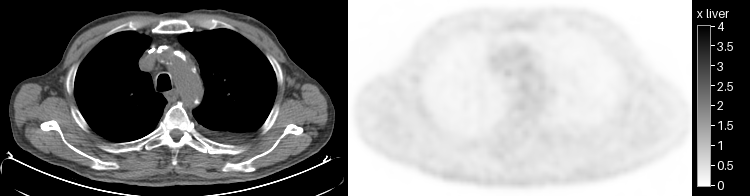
[18F]FDG PET/CT, axial slice; CT on the left, PET in inverted gray scale on the right.
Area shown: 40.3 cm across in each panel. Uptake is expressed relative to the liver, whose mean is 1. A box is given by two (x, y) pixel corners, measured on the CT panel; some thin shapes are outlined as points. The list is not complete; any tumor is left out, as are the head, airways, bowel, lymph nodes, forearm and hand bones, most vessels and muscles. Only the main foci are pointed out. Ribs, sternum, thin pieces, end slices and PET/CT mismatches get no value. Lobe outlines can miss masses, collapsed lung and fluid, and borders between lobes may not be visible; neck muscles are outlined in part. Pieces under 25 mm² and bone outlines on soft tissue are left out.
Thoracic level.
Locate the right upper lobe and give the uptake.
At (75, 30)-(166, 141); mean uptake 0.2 times the liver's.
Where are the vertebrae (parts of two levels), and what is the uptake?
At (164, 104)-(189, 129) and outline (167, 130) (173, 142) (177, 143) (187, 133) (194, 141) (200, 143) (205, 151) (198, 150) (185, 141) (178, 145) (167, 143) (150, 149) (145, 148) (149, 141) (160, 137) and (168, 142)-(186, 164); mean uptake 0.6 times the liver's.
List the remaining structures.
Right scapula: outline (51, 120) (58, 124) (63, 137) (73, 147) (104, 162) (115, 162) (116, 171) (91, 171) (89, 162) (56, 132) (41, 128) (44, 122); mean uptake 0.5 times the liver's
Left upper lobe: (180, 29)-(276, 136); mean uptake 0.2 times the liver's
Left deep back muscles: (179, 147)-(206, 168); mean uptake 0.4 times the liver's
Right ribs: (107, 25)-(125, 34) and (67, 67)-(76, 92) and (72, 110)-(86, 130) and outline (161, 123) (163, 125) (161, 133) (147, 141) (138, 150) (113, 152) (105, 149) (112, 149) (116, 144) (143, 138) (155, 131)
Sternum: (153, 19)-(191, 33)
Left scapula: outline (290, 124) (301, 128) (301, 132) (284, 136) (257, 162) (255, 171) (224, 171) (227, 163) (238, 163) (267, 151); mean uptake 0.5 times the liver's
Left ribs: (223, 24)-(230, 28) and (269, 57)-(282, 83) and (263, 108)-(277, 132) and outline (191, 124) (202, 137) (218, 144) (232, 146) (240, 151) (210, 153) (207, 144) (199, 141) (189, 131)
Right deep back muscles: (142, 147)-(169, 167); mean uptake 0.5 times the liver's
Aorta: (164, 51)-(202, 104); mean uptake 0.7 times the liver's